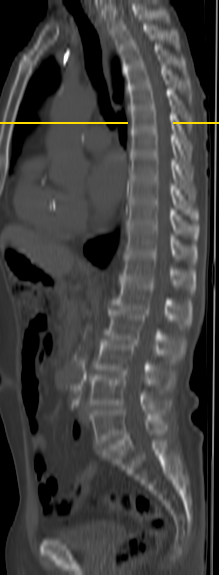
Sagittal CT along the spine; the yellow line, broken over the vertebra, marks the level of the next picture.
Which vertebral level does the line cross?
The line runs through the body of T6.
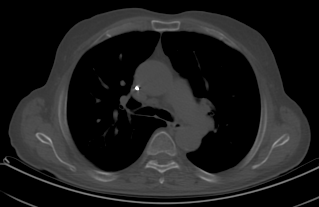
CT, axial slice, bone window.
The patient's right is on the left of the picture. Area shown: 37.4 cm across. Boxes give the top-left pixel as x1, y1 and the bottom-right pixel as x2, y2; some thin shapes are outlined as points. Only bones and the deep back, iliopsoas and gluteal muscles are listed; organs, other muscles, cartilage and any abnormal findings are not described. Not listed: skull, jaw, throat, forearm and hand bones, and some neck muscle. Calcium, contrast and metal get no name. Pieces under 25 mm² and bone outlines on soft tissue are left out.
Structures:
Part of T5: x1=159 y1=177 x2=163 y2=182
T6: x1=148 y1=132 x2=175 y2=155 and x1=145 y1=161 x2=179 y2=172
Left rib 4: x1=221 y1=35 x2=235 y2=46
Left rib 5: outline 262,103 265,104 266,110 264,132 255,153 244,164 259,131
Left rib 6: x1=197 y1=168 x2=217 y2=181
Right rib 5: x1=59 y1=95 x2=68 y2=139
Right rib 6: x1=93 y1=171 x2=116 y2=181
Sternum: x1=151 y1=20 x2=181 y2=31
Left scapula: x1=253 y1=134 x2=288 y2=167
Right scapula: outline 38,132 48,136 57,155 75,169 71,169 60,161 52,147 37,138 36,134
Left paraspinal muscles: x1=166 y1=171 x2=191 y2=185
Right paraspinal muscles: x1=132 y1=171 x2=157 y2=184